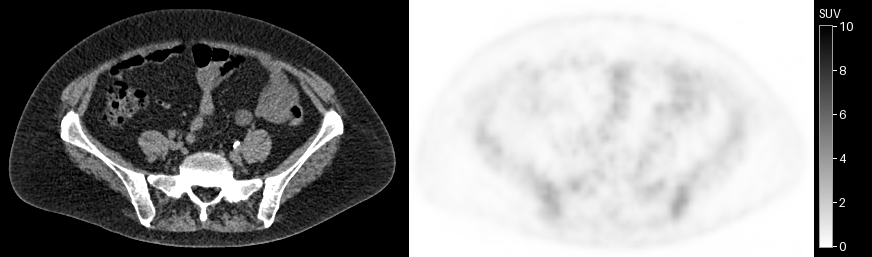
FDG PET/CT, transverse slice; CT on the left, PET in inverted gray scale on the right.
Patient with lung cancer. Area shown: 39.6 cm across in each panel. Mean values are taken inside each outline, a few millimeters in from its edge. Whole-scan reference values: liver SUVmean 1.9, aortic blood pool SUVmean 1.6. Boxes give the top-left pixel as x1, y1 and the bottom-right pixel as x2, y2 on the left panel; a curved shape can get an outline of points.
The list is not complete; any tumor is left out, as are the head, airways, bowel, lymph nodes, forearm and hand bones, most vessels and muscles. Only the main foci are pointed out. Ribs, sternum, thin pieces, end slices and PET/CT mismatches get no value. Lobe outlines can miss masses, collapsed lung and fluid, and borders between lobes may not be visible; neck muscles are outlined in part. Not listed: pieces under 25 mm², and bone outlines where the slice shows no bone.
Pelvis.
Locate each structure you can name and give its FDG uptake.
Left iliac artery: x1=234 y1=142 x2=241 y2=150. Right iliac artery: x1=168 y1=130 x2=175 y2=138. Left iliac vein: x1=230 y1=150 x2=241 y2=163. The right iliac vein is at x1=170 y1=141 x2=181 y2=150. The left paraspinal muscles are at x1=211 y1=207 x2=255 y2=232, mean SUV 0.8. Right paraspinal muscles x1=159 y1=201 x2=198 y2=231: mean SUV 0.8. Right gluteus maximus at x1=125 y1=208 x2=130 y2=214. The left gluteus medius is at outline 330,139 338,141 338,150 323,174 295,197 283,201 283,193 291,179, mean SUV 0.9. The right gluteus medius is at outline 66,145 79,148 109,168 124,185 127,197 77,166 66,155, mean SUV 1.1. The left psoas muscle is at x1=240 y1=130 x2=269 y2=160, mean SUV 1.0. The left iliacus muscle is at outline 305,142 303,149 299,151 299,154 289,166 276,174 271,174 271,168 275,167 291,151. The right psoas muscle is at x1=140 y1=131 x2=169 y2=157, mean SUV 0.8. Right iliacus muscle: x1=96 y1=142 x2=133 y2=167. Left iliac bone outline 331,108 343,124 341,134 322,144 287,181 272,223 265,227 257,217 267,184 265,181 299,160 319,134 325,111: mean SUV 2.1. Right iliac bone outline 71,108 78,113 79,126 86,138 111,161 144,178 155,210 149,226 140,223 130,193 116,171 89,150 63,140 62,119: mean SUV 2.0. Sacrum outline 183,165 210,170 227,168 236,181 259,179 262,183 244,200 222,197 216,203 208,204 206,218 200,218 200,207 187,192 173,197 148,181 150,175 178,175: mean SUV 1.5.